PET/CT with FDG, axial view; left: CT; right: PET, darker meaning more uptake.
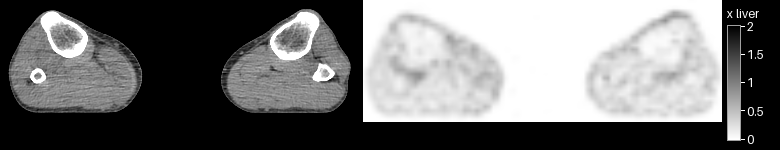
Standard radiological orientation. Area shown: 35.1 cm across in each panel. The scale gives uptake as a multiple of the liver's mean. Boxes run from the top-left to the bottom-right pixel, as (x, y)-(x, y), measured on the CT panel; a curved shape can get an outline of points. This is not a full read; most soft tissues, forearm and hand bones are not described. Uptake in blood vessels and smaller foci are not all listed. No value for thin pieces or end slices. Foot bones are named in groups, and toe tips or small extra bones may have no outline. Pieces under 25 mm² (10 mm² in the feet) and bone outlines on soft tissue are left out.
Lower legs.
| Structure | Location | Uptake |
|---|---|---|
| left fibula | (313, 64)-(334, 81) | mean uptake 0.4 times the liver's |
| right fibula | (30, 68)-(45, 83) | - |
| left tibia | (270, 12)-(318, 60) | mean uptake 0.2 times the liver's |
| right tibia | (41, 12)-(87, 57) | mean uptake 0.2 times the liver's |